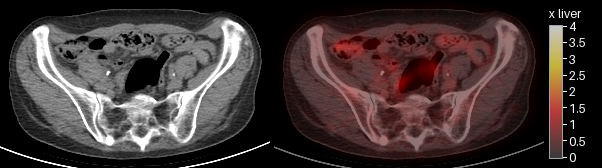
18F-FDG PET/CT, transverse slice; left: CT; right: fused PET/CT.
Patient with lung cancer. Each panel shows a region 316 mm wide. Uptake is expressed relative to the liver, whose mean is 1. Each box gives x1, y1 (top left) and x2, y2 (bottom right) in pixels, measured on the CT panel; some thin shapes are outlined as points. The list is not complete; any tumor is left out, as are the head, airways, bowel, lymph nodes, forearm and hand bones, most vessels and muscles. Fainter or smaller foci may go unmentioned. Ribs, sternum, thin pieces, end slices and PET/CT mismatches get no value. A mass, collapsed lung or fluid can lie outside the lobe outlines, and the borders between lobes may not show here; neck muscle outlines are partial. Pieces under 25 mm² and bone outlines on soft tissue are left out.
The slice passes through the pelvis.
The left iliac artery is at x1=170 y1=70 x2=174 y2=76. The left iliac vein is at x1=170 y1=77 x2=182 y2=88. Right iliac vein: x1=96 y1=79 x2=106 y2=88. Left deep back muscles: x1=150 y1=138 x2=171 y2=149. Right deep back muscles: x1=115 y1=141 x2=137 y2=151. Left gluteus maximus at x1=197 y1=114 x2=224 y2=136. The right gluteus maximus is at outline 46,117 58,119 79,129 101,147 87,145 56,131 49,125, mean uptake 0.4 times the liver's. Left gluteus medius outline 246,51 249,56 249,69 236,92 212,118 200,121 198,114 208,91 234,68: mean uptake 0.3 times the liver's. The right gluteus medius is at outline 20,62 74,107 79,117 78,123 50,113 32,98 20,79, mean uptake 0.3 times the liver's. Right gluteus minimus: outline 29,44 33,47 34,57 38,66 56,87 38,77 33,71 28,55. Left iliopsoas x1=173 y1=56 x2=217 y2=87: mean uptake 0.3 times the liver's. Right iliopsoas, x1=54 y1=60 x2=104 y2=87, mean uptake 0.4 times the liver's. The left ilium is at outline 225,20 242,28 237,55 202,95 196,111 194,130 187,141 181,142 174,134 174,119 182,105 182,94 200,86 219,65 225,47 222,27, mean uptake 0.4 times the liver's. Right ilium outline 39,27 46,27 48,30 47,47 52,63 60,75 70,84 95,95 103,141 98,141 88,130 69,95 41,70 32,34: mean uptake 0.5 times the liver's. Sacrum, x1=97 y1=92 x2=182 y2=150, mean uptake 0.4 times the liver's.